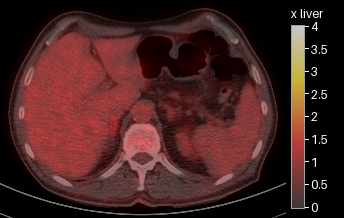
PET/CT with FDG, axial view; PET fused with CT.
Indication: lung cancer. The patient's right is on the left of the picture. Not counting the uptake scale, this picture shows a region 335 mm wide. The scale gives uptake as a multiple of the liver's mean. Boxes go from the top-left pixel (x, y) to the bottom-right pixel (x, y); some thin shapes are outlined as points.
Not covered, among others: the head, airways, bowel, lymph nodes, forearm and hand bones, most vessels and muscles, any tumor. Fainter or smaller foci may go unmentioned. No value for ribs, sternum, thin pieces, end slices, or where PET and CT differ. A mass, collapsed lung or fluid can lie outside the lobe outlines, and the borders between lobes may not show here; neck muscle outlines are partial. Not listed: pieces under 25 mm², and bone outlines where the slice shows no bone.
The slice passes through the abdomen.
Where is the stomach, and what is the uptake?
At (135, 36) to (209, 79); mean uptake 0.3 times the liver's.
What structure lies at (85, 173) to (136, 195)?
Right deep back muscles, mean uptake 0.3 times the liver's.
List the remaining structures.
Left deep back muscles: (146, 171) to (204, 197); mean uptake 0.3 times the liver's
Liver: (25, 33) to (147, 176); here 1.0 times the whole liver's mean
Left kidney: (176, 132) to (190, 155)
Inferior vena cava: (107, 106) to (123, 120)
Left ribs: (252, 68) to (260, 82) and (262, 102) to (266, 113) and (253, 141) to (261, 157) and (160, 155) to (181, 174) and (215, 174) to (232, 184)
Portal and splenic vein: (102, 82) to (110, 88)
Right adrenal gland: (109, 121) to (117, 146)
Left adrenal gland: (164, 105) to (175, 120)
Aorta: (132, 104) to (151, 122); mean uptake 1.0 times the liver's
Vertebra: (123, 124) to (159, 189); mean uptake 1.0 times the liver's
Right ribs: (24, 69) to (32, 84) and (19, 107) to (23, 118) and (25, 144) to (32, 158) and (101, 156) to (124, 177) and (53, 176) to (70, 185)
Spleen: (192, 86) to (260, 174); mean uptake 0.8 times the liver's